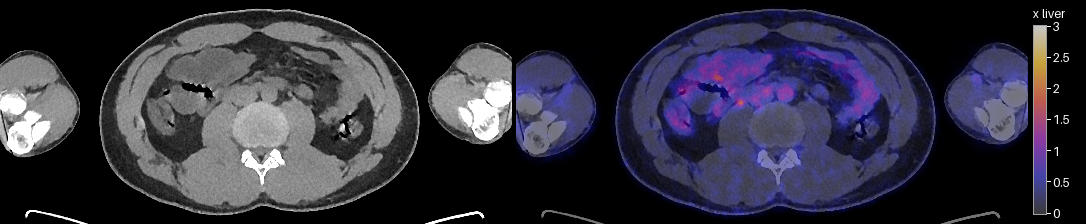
[18F]FDG PET/CT, transverse slice; CT on the left, PET fused with CT on the right.
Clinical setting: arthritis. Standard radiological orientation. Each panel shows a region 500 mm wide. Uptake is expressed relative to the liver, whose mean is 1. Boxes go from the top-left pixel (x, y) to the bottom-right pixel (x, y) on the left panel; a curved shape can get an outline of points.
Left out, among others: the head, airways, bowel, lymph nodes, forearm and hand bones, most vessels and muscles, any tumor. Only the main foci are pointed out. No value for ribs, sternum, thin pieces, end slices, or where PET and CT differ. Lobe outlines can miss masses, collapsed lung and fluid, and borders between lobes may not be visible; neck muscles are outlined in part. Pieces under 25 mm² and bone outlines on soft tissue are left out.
Abdominal level.
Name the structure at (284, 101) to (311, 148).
Left psoas, mean uptake 0.2 times the liver's.
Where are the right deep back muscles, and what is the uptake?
At (183, 163) to (257, 202); mean uptake 0.2 times the liver's.
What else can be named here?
Left humerus: (461, 108) to (470, 124)
Vertebrae (parts of two levels): (270, 109) to (284, 144) and (239, 149) to (251, 164) and (270, 149) to (286, 165) and outline (249, 158) (257, 161) (259, 165) (263, 165) (269, 158) (274, 158) (278, 165) (266, 171) (263, 183) (261, 183) (258, 172) (254, 168) (244, 165)
Left deep back muscles: (268, 158) to (342, 200); mean uptake 0.2 times the liver's
Inferior vena cava: (235, 92) to (257, 104)
Right psoas: (203, 104) to (234, 151); mean uptake 0.2 times the liver's
Aorta: (261, 89) to (277, 102)
Right humerus: (34, 120) to (48, 140)